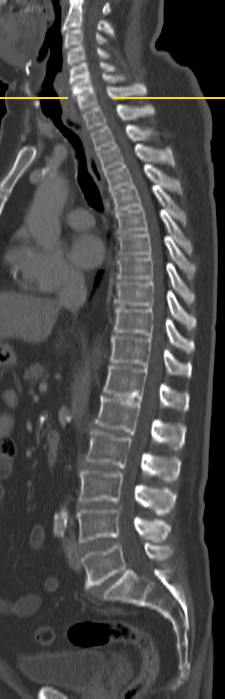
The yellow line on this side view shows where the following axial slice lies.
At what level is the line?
The slice is at C7.
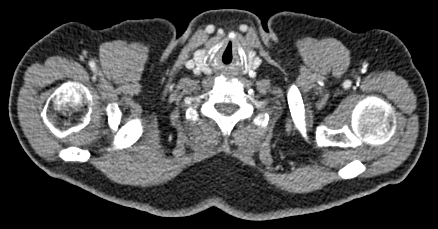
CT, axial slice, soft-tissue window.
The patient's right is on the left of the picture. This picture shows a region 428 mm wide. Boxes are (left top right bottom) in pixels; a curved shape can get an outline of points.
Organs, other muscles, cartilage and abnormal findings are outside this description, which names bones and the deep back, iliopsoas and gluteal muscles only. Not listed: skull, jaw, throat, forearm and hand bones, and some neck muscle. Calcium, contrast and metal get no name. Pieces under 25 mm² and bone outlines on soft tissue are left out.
C7 vertebra: outline 215,80 226,84 239,82 246,96 245,104 252,107 248,116 232,125 228,135 224,135 216,119 201,110 209,101 208,93 199,101 186,101 187,97 192,99 211,91 and (252 99 263 106). The part of T1 is at (255 114 268 126) and (186 108 197 119). Left clavicle at (288 85 306 136). Right clavicle: (111 117 142 147). Left humerus at (350 96 395 144). Right humerus: (42 82 91 136). The left scapula is at (316 125 362 146) and (339 160 364 178). The right scapula is at (60 145 89 161) and (105 105 119 133). Left deep back muscles (part): (233 122 259 155). The right deep back muscles (part) are at (189 120 217 152).